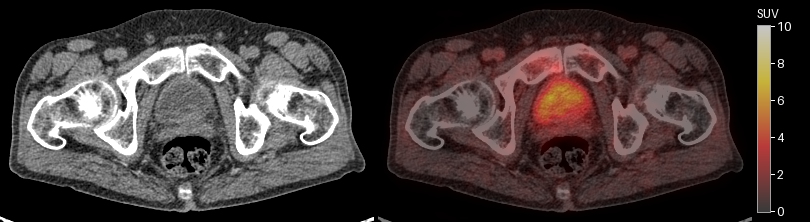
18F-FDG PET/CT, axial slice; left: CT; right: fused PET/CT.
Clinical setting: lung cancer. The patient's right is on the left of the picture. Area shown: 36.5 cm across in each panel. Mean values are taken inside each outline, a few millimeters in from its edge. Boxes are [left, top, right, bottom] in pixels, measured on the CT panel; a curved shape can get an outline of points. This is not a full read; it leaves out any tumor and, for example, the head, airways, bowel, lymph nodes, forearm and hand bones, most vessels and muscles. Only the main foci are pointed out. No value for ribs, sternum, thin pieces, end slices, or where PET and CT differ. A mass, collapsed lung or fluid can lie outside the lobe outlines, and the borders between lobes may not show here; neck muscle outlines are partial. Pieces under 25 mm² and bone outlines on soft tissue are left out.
Pelvis.
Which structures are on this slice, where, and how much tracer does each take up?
On this slice:
- Urinary bladder: [155, 74, 214, 123]; peak SUV 6.7 in this picture
- Left femoral artery: [250, 46, 258, 56]
- Right femoral artery: [105, 48, 113, 59]
- Left femoral vein: [240, 46, 249, 57]
- Right femoral vein: [114, 48, 126, 59]
- Left gluteus maximus: [204, 142, 347, 199]; SUVmean 0.7
- Right gluteus maximus: [24, 148, 166, 199]; SUVmean 0.7
- Left iliopsoas: [261, 54, 298, 81]; SUVmean 0.9
- Right iliopsoas: [71, 56, 103, 75]; SUVmean 0.9
- Left ischium: [234, 97, 269, 155]; SUVmean 0.7
- Left pubic bone: [185, 43, 240, 81]; SUVmean 1.4
- Right acetabulum, ischium and pubic bone: outline 167,48 181,49 183,68 156,84 141,81 135,85 136,147 130,155 117,152 96,133 102,123 127,108 128,100 117,84 117,77 124,76 157,51; SUVmean 1.3
- Coccyx or lowest sacrum: [179, 188, 190, 198]
- Left femur: [256, 80, 338, 144]; SUVmean 0.4
- Right femur: [27, 79, 118, 149]; SUVmean 0.4